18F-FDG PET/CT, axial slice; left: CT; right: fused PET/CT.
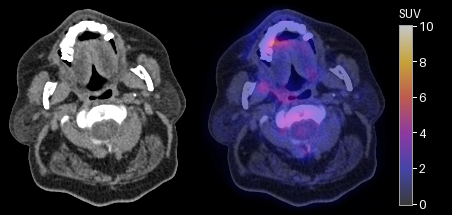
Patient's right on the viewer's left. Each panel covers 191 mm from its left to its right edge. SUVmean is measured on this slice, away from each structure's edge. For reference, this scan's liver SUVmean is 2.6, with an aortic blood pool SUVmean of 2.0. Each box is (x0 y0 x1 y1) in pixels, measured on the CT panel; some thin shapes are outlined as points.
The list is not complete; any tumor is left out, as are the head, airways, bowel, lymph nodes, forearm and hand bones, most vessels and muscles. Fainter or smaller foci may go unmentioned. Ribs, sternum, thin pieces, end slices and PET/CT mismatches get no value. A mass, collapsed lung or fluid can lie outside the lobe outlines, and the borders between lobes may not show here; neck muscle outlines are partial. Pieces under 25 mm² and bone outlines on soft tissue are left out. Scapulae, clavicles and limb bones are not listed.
Level of the upper cervical spine.
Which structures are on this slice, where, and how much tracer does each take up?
Outlined structures:
- Cervical vertebrae (parts of two levels): (89 105 124 122) and (77 111 85 127) and (62 116 67 122)
There is a focus of increased uptake at the level of the upper neck, over 4 cm in front of the spine (peak SUV 5.6 in this picture), at (67 37 90 50). A focus of increased uptake lies at the level of the upper neck, right of the midline, in front of the spine, at (61 84 67 90); peak SUV 4.1 in this picture. Focal uptake at the level of the upper neck, right of the midline, in front of the spine, at (83 96 92 100): peak SUV 3.7 in this picture.